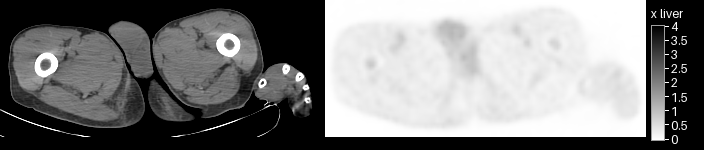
18F-FDG PET/CT, axial slice; left: CT; right: PET, darker meaning more uptake.
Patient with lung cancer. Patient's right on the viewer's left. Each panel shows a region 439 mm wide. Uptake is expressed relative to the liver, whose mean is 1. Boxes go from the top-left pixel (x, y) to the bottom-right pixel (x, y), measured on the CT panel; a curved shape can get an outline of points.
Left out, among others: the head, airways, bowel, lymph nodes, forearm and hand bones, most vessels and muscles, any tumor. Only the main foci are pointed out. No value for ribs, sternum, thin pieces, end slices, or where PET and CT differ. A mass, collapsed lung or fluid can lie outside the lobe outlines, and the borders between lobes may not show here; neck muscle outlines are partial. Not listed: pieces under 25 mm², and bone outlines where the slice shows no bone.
Upper thighs.
Left gluteus maximus, (195, 68) to (237, 102), mean uptake 0.2 times the liver's. Right gluteus maximus (42, 88) to (111, 118): mean uptake 0.3 times the liver's. Left femur, (216, 33) to (239, 57), mean uptake 0.4 times the liver's. The right femur is at (35, 52) to (57, 77), mean uptake 0.5 times the liver's.